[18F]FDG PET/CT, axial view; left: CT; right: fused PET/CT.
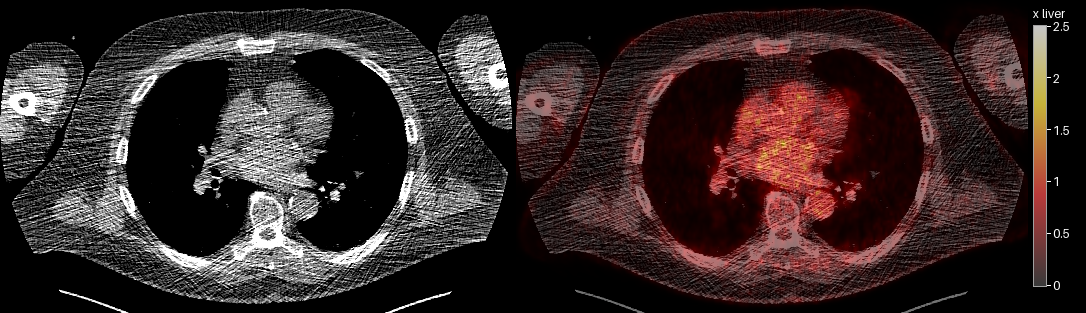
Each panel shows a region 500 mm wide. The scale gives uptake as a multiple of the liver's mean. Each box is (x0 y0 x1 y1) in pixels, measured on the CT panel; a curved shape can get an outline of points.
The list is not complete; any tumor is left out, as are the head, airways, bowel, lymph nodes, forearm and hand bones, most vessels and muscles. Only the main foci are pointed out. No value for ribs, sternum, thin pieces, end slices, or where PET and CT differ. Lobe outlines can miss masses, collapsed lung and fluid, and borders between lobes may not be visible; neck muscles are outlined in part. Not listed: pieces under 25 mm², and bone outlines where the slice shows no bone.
The slice passes through the chest.
[{"structure": "left lower lobe", "location": "(296 141 404 250)", "uptake": "mean uptake 0.2 times the liver's"}, {"structure": "right lower lobe", "location": "(129 173 252 255)", "uptake": "mean uptake 0.2 times the liver's"}, {"structure": "right middle lobe", "location": "(127 96 215 178)", "uptake": "mean uptake 0.2 times the liver's"}, {"structure": "left upper lobe", "location": "(290 51 403 172)", "uptake": "mean uptake 0.2 times the liver's"}, {"structure": "right upper lobe", "location": "(149 62 228 110)", "uptake": "mean uptake 0.1 times the liver's"}, {"structure": "myocardium", "location": "(292 103 336 148)", "uptake": "mean uptake 0.6 times the liver's"}, {"structure": "left atrium", "location": "(237 138 299 180)", "uptake": "mean uptake 1.0 times the liver's"}, {"structure": "right atrium", "location": "(222 112 230 128)"}, {"structure": "right ventricle", "location": "(265 80 307 114)", "uptake": "mean uptake 0.8 times the liver's"}, {"structure": "aorta", "location": "(229 99 268 137) and (287 190 317 219)", "uptake": "mean uptake 0.9 times the liver's"}, {"structure": "left deep back muscles", "location": "(274 251 318 276)", "uptake": "mean uptake 0.5 times the liver's"}, {"structure": "right deep back muscles", "location": "(220 251 265 274)", "uptake": "mean uptake 0.4 times the liver's"}, {"structure": "left humerus", "location": "(487 62 507 88)", "uptake": "mean uptake 0.2 times the liver's"}, {"structure": "right humerus", "location": "(8 92 36 115)", "uptake": "mean uptake 0.3 times the liver's"}, {"structure": "sternum", "location": "(241 39 275 54)"}, {"structure": "vertebra", "location": "(234 195 301 259)", "uptake": "mean uptake 0.6 times the liver's"}, {"structure": "right ribs", "location": "(133 76 155 102) and (117 140 127 162) and (120 189 135 215) and (165 249 216 266)"}, {"structure": "left ribs", "location": "(363 60 388 80) and (406 119 416 142) and (399 172 412 206) and outline 376,237 382,238 357,260 338,263 323,257 330,256 331,260 335,256 359,248"}]